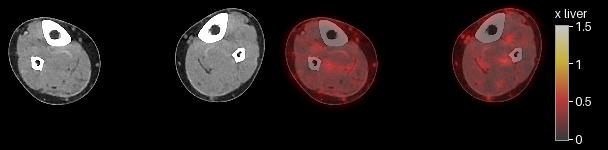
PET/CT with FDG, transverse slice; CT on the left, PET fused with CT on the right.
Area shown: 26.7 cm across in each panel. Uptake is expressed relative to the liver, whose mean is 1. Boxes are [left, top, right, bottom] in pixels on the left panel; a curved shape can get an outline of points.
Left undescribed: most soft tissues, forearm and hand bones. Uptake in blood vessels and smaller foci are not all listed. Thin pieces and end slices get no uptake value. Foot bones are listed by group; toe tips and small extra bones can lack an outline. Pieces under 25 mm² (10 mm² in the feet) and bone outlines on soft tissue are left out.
Lower legs.
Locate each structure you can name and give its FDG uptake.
Left fibula at [233, 47, 244, 61]. Right fibula at [30, 56, 43, 71]. The left tibia is at [199, 12, 227, 43], mean uptake 0.1 times the liver's. Right tibia, [41, 19, 71, 46], mean uptake 0.1 times the liver's.